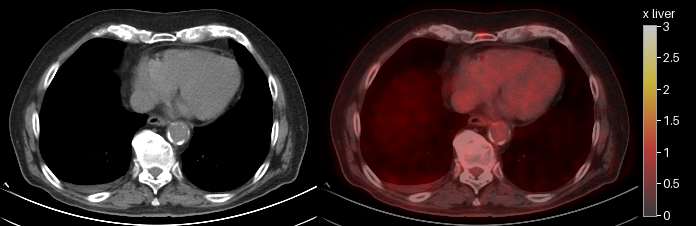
[18F]FDG PET/CT, transverse slice; CT on the left, PET fused with CT on the right.
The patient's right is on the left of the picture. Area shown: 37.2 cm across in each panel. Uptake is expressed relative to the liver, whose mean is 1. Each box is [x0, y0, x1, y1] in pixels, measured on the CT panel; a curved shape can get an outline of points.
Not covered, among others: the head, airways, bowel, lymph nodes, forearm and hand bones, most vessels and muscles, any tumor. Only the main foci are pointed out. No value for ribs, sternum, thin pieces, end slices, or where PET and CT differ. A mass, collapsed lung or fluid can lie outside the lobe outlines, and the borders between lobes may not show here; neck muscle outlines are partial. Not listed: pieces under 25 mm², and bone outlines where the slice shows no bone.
The slice passes through the chest.
The lower lobe of the left lung is at [181, 105, 271, 191], about 0.2 x liver. The lower lobe of the right lung is at [40, 70, 146, 184], about 0.4 x liver. Middle lobe of the right lung [56, 38, 124, 75]: about 0.2 x liver. Upper lobe of the left lung [231, 42, 271, 109]: about 0.1 x liver. Heart muscle: outline 217,57 229,58 238,64 242,76 240,86 218,116 209,120 192,118 187,112 206,113 227,96 237,78 235,67 228,62 215,63 205,69 177,100 173,91 198,65. Right atrium [133, 66, 169, 105]: about 0.6 x liver. Left ventricle, [178, 63, 236, 112], about 0.7 x liver. Right ventricle, [149, 48, 217, 91], about 0.7 x liver. The aorta is at [167, 123, 189, 143], about 0.7 x liver. IVC at [130, 93, 153, 111]. Left paraspinal muscles [160, 186, 198, 205]: about 0.3 x liver. Right paraspinal muscles [112, 187, 151, 205]: about 0.4 x liver. Sternum at [149, 33, 175, 42]. The vertebrae (parts of three levels) are at outline 157,135 171,148 169,176 158,177 164,170 162,167 170,161 166,155 145,148 140,154 138,150 143,140 and [142, 171, 149, 175] and [139, 176, 170, 192] and [152, 199, 158, 205]. Right ribs: [44, 65, 56, 88] and [33, 112, 38, 137] and [40, 161, 61, 188] and [131, 163, 140, 179] and [89, 193, 110, 201]. Left ribs at [245, 42, 251, 50] and [269, 77, 276, 100] and [271, 123, 277, 145] and [254, 164, 267, 182] and [172, 164, 184, 182] and [205, 194, 229, 201].